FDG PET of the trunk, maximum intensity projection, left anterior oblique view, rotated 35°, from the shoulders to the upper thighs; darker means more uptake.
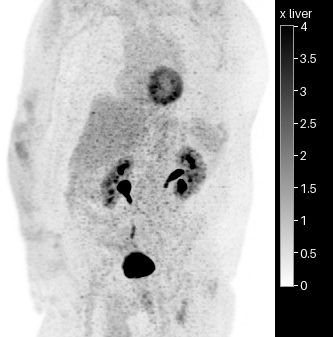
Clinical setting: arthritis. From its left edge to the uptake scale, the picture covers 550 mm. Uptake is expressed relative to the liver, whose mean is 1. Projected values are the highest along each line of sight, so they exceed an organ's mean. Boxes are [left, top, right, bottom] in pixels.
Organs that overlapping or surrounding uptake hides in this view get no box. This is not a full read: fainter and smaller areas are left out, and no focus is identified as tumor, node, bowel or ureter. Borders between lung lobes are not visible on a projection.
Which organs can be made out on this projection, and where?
| Structure | Location | Uptake |
|---|---|---|
| heart | [109, 61, 185, 114] | peak above 4 times the liver's mean, the top of the scale |
| liver | [65, 93, 159, 177] | projected value about 1.5 x the liver's mean |
| spleen | [169, 111, 220, 157] | projected value about 1.1 x the liver's mean |
| left kidney | [164, 143, 208, 202] | peak above 4 times the liver's mean, the top of the scale |
| right kidney | [97, 151, 138, 210] | peak above 4 times the liver's mean, the top of the scale |
| urinary bladder | [119, 247, 157, 281] | peak above 4 times the liver's mean, the top of the scale |
Further increased uptake at [129, 224, 136, 239] (peak uptake 3.7 times the liver's mean) lies outside the named organs, though on this projection it may overlap them.